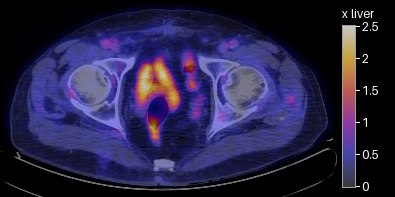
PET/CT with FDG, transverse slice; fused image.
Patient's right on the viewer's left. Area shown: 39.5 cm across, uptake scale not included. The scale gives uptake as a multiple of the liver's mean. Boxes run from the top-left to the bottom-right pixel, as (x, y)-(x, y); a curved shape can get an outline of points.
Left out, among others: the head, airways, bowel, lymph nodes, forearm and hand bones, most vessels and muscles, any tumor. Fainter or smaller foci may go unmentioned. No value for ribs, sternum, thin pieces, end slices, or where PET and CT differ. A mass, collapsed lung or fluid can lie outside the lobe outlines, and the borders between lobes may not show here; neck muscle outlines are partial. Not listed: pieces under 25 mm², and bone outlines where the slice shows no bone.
Pelvis.
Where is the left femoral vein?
At (217, 43)-(228, 53).
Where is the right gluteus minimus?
At (48, 87)-(68, 109).
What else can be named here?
Right iliopsoas muscle: (67, 43)-(105, 58); about 0.4 x liver
Left gluteus minimus: (274, 96)-(278, 103)
Right femoral artery: (101, 40)-(110, 48)
Right pelvic bone around the acetabulum: outline (109, 58) (134, 59) (119, 84) (116, 108) (120, 130) (92, 118) (73, 103) (77, 100) (93, 102) (101, 96) (106, 79) (94, 62); about 0.5 x liver
Right gluteus medius: (29, 77)-(53, 117); about 0.5 x liver
Right femur: (67, 64)-(110, 105); about 0.2 x liver
Left iliopsoas muscle: (228, 44)-(267, 61); about 0.4 x liver
Left femur: (222, 65)-(268, 109); about 0.1 x liver
Left pelvic bone around the acetabulum: outline (200, 57) (236, 63) (237, 66) (228, 76) (223, 75) (218, 79) (218, 84) (235, 103) (255, 108) (242, 119) (219, 129) (210, 138) (207, 136) (214, 121) (216, 107) (214, 87) (211, 77) (200, 65); about 0.5 x liver
Right gluteus maximus: (32, 118)-(141, 167); about 0.3 x liver
Left femoral artery: (229, 40)-(238, 48)
Coccyx or lowest sacrum: (154, 160)-(173, 170)
Right external iliac or femoral vein: (110, 44)-(119, 53)
Left gluteus maximus: outline (293, 121) (298, 123) (297, 131) (279, 145) (242, 152) (198, 169) (188, 166) (196, 155) (216, 141); about 0.3 x liver
There is also increased uptake at (140, 67)-(153, 94) and (157, 65)-(167, 82) (brightest of these: peak above the display maximum of 2.5 x liver).